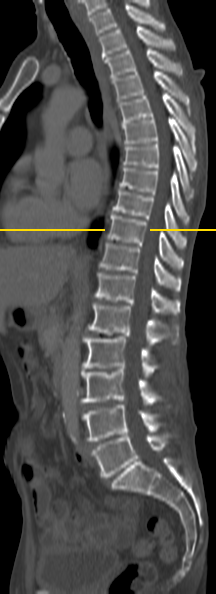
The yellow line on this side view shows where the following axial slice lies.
The slice is at T10.
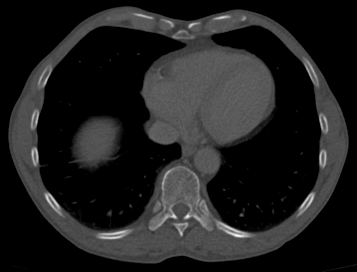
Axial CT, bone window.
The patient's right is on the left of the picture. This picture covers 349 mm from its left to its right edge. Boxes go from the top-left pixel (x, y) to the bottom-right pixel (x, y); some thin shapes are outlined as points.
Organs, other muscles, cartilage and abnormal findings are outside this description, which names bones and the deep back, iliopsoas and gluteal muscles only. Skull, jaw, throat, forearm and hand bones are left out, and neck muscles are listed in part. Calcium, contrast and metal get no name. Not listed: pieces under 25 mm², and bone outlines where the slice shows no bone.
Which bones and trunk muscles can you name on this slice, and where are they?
| Structure | Location |
|---|---|
| part of T9 | (174, 223) to (186, 234) |
| T10 vertebra | (149, 166) to (213, 231) |
| left 6th rib | (303, 57) to (317, 85) |
| left 7th rib | (320, 112) to (327, 132) |
| left 8th rib | (320, 149) to (325, 166) |
| left 9th rib | (297, 192) to (314, 216) |
| left 10th rib | (215, 221) to (254, 237) and (200, 200) to (209, 216) |
| right 6th rib | (38, 64) to (51, 86) |
| right 7th rib | (30, 109) to (39, 128) |
| right 8th rib | (32, 146) to (37, 165) |
| right 9th rib | (44, 190) to (62, 216) |
| right 10th rib | (95, 230) to (130, 239) and (155, 203) to (160, 210) |
| sternum | (173, 30) to (192, 38) |
| left deep back muscles | (186, 226) to (237, 251) |
| right deep back muscles | (124, 226) to (176, 249) |